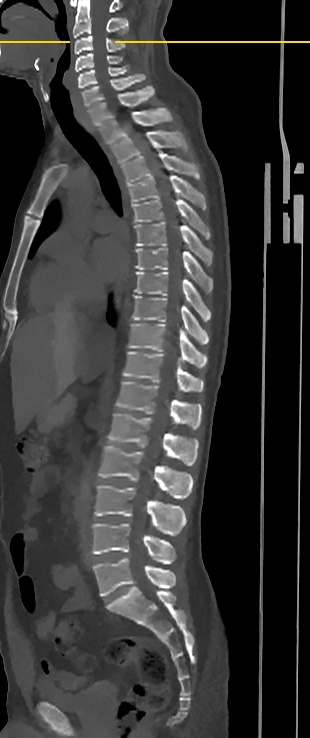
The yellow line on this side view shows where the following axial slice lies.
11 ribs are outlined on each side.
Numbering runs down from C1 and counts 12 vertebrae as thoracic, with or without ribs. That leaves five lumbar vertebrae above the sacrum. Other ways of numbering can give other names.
The line crosses the C3 vertebral body.
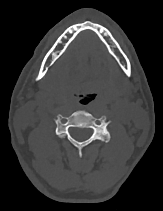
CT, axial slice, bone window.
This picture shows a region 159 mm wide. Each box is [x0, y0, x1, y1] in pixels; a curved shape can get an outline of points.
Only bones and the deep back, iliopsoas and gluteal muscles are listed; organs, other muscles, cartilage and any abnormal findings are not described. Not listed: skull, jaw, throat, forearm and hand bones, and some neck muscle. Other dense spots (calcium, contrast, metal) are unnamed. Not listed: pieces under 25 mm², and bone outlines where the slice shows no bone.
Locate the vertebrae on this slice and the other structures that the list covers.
[{"structure": "C3 vertebra", "location": "outline 79,110 87,111 97,125 102,124 102,117 111,122 105,126 107,141 96,139 86,145 82,159 65,136 57,135 53,121 54,117 61,116 59,122 64,125 68,117"}]